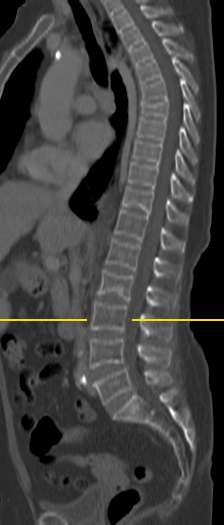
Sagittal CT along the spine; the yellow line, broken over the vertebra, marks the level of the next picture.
The slice is at L3.
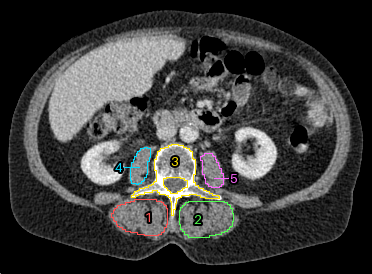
Axial CT, soft-tissue window.
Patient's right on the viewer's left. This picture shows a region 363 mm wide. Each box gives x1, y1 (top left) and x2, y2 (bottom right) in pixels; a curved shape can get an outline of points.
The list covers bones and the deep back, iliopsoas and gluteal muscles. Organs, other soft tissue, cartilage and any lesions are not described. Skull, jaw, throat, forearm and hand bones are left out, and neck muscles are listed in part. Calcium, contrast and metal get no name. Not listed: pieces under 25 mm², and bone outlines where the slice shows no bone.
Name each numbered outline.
1: right deep back muscles
2: left deep back muscles
3: L3 vertebra
4: right psoas
5: left psoas